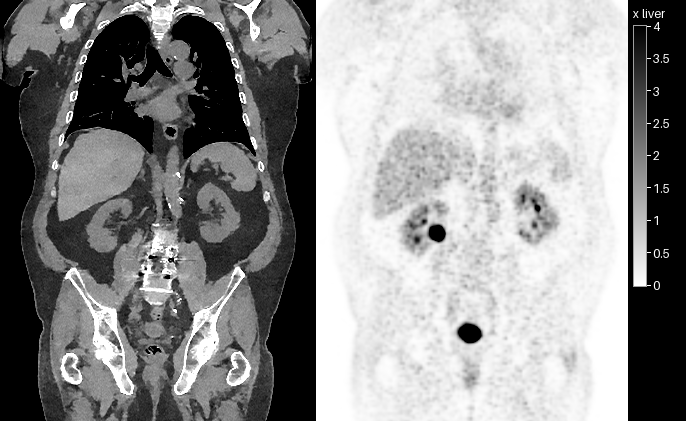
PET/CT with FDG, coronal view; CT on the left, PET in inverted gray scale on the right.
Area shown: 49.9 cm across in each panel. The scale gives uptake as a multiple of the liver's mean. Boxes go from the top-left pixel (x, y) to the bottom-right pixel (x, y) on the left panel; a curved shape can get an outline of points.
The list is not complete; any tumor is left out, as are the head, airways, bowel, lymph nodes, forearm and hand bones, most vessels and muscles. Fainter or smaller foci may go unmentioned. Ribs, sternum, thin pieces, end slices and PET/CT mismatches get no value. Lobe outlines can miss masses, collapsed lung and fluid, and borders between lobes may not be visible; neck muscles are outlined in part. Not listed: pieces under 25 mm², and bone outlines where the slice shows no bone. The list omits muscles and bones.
The plane lies in the back part of the trunk.
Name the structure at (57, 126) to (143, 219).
Liver, here 1.1 times the whole liver's mean.
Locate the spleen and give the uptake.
At (191, 141) to (256, 189); about 0.6 x liver.
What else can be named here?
Upper lobe of the right lung: (77, 14) to (148, 98); about 0.2 x liver
Right adrenal: (136, 167) to (144, 179)
Left adrenal: (187, 179) to (191, 185)
Bladder: (148, 325) to (162, 334)
Middle lobe of the right lung: (81, 92) to (125, 104)
Right iliac vein: (134, 295) to (135, 300)
Lower lobe of the right lung: (65, 97) to (153, 150); about 0.3 x liver
Portal or splenic vein: (222, 175) to (230, 179)
Aorta: (164, 146) to (181, 218) and (169, 40) to (189, 58); about 0.9 x liver
Pulmonary artery: (175, 61) to (191, 78) and (129, 89) to (148, 98); about 0.7 x liver
Lower lobe of the left lung: (183, 101) to (254, 155); about 0.2 x liver
Right kidney: (86, 197) to (131, 251); about 1.7 x liver
Left kidney: (196, 182) to (239, 241); about 1.6 x liver
Upper lobe of the left lung: (172, 14) to (243, 121); about 0.3 x liver
Left atrium: (149, 94) to (177, 119); about 0.9 x liver
Increased uptake in or close to the bladder lies at (141, 322) to (165, 343); peak above the display maximum of 4 x liver. On PET there is increased uptake at (204, 191) to (210, 203), (214, 197) to (227, 219) and (216, 221) to (220, 228), in or next to the left kidney (highest among them: peak above the display maximum of 4 x liver). Increased uptake in or close to the right kidney lies at (91, 219) to (110, 229), (91, 235) to (104, 244) and (111, 224) to (129, 241); brightest of these: peak above the display maximum of 4 x liver. The bladder's uptake reaches beyond its CT outline.